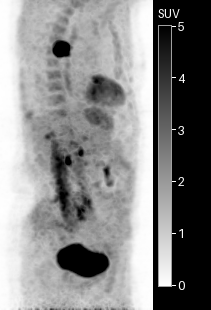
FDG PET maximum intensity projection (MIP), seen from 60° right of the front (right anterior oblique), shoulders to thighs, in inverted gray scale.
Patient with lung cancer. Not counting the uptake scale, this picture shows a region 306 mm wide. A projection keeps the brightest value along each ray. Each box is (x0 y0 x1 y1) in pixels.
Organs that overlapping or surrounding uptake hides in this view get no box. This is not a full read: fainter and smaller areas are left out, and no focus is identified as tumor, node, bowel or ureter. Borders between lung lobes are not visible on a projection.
Visible uptake, head to foot:
- Heart: (61 66 127 111); peak over SUV 5, where the scale ends
- Right kidney: (33 125 68 183); peak over SUV 5, where the scale ends
- Left kidney: (59 122 99 168); peak over SUV 5, where the scale ends
- Urinary bladder: (53 242 111 283); peak over SUV 5, where the scale ends
A focus of increased uptake lies in the chest, near the midline, at (51 39 73 58); peak over SUV 5, where the scale ends. Increased uptake over the right iliopsoas covers (56 177 70 213) (peak over SUV 5, where the scale ends).
Further areas of uptake project over the abdomen or pelvis at (75 204 85 217), (64 155 72 166), (82 197 91 206), (103 167 110 177) and (77 215 85 220); brightest of these: peak over SUV 5, where the scale ends.